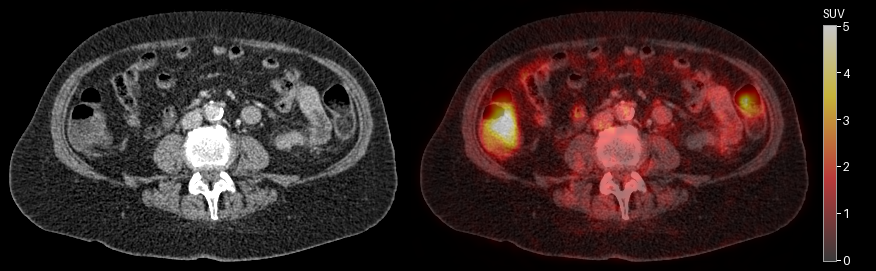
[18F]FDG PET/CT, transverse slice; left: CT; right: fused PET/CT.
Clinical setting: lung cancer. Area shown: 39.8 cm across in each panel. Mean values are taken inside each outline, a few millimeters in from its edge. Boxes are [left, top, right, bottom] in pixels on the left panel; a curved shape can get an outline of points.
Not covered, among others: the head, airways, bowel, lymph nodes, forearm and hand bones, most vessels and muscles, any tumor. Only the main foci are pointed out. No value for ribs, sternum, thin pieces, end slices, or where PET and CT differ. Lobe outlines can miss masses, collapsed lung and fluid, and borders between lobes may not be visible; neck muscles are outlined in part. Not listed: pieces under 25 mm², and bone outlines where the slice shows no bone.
Abdomen.
Anatomy and uptake:
- Aorta: [203, 101, 222, 120]; SUVmean about 1.9
- Inferior vena cava: [182, 111, 201, 128]; SUVmean about 1.8
- Left deep back muscles: [220, 183, 272, 219]; SUVmean about 0.7
- Right deep back muscles: [143, 189, 206, 217]; SUVmean about 1.0
- Left psoas: [239, 137, 267, 170]; SUVmean about 0.8
- Right psoas: [154, 134, 181, 173]; SUVmean about 1.0
- Vertebrae (parts of two levels): [185, 126, 229, 167] and [188, 172, 199, 193] and [220, 172, 235, 191] and outline 220,180 226,183 227,188 220,191 216,198 216,217 213,219 207,197 202,193 194,193 193,188 197,181 201,181 210,192
There is also increased uptake at [79, 110, 102, 140] (peak over SUV 5, where the scale ends), outside the named organs.